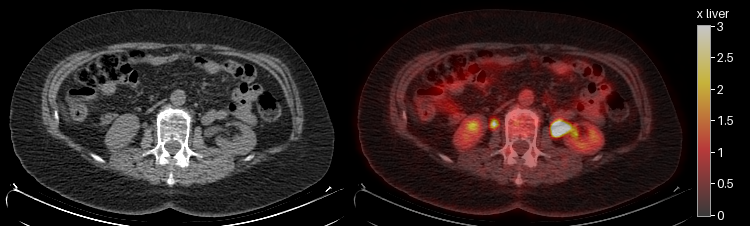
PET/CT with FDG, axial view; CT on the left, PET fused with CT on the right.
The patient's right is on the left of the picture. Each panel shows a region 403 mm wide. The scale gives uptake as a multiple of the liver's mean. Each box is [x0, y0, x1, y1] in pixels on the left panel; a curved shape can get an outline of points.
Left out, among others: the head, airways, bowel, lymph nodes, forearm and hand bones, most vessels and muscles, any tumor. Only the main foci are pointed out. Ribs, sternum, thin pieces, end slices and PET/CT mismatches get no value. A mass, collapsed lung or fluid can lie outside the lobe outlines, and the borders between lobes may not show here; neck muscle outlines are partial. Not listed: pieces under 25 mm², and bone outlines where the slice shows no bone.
Abdomen.
The left kidney is at [215, 122, 255, 153], mean uptake 1.2 times the liver's. The right kidney is at [105, 113, 139, 148], mean uptake 1.3 times the liver's. Aorta [170, 89, 185, 105]: mean uptake 0.9 times the liver's. The inferior vena cava is at [147, 99, 166, 112]. Left deep back muscles, [177, 157, 227, 185], mean uptake 0.4 times the liver's. The right deep back muscles are at [118, 159, 166, 183], mean uptake 0.4 times the liver's. Left psoas at [192, 128, 203, 148]. The right psoas is at [143, 127, 152, 147]. Vertebrae (parts of two levels), [143, 109, 201, 165] and [161, 158, 166, 163] and [178, 158, 182, 165] and [168, 175, 173, 184], mean uptake 1.0 times the liver's. The right rib is at [92, 155, 103, 161]. Left rib: [245, 156, 252, 160].
Increased uptake in or close to the left kidney lies at [202, 120, 224, 136]; peak over 3 x liver, where the scale ends. Increased uptake in or close to the right kidney lies at [122, 124, 126, 128] and [143, 120, 149, 126]; highest among them: peak over 3 x liver, where the scale ends.